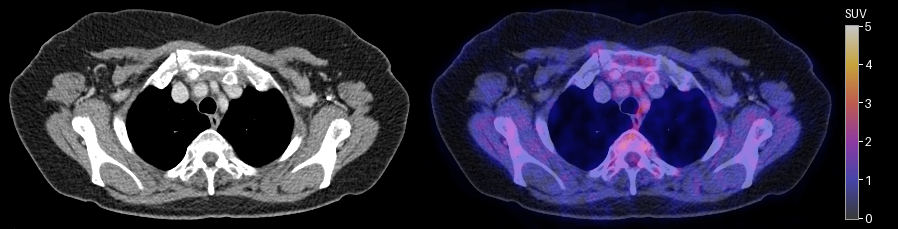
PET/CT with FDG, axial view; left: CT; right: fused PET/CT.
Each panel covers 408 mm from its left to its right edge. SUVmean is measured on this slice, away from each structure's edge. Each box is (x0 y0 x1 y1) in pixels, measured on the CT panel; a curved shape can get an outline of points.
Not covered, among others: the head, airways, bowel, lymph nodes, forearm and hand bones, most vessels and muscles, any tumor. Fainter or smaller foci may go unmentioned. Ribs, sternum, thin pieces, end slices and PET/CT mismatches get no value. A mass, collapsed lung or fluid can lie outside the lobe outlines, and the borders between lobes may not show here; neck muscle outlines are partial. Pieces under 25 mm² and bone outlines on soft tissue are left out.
Chest.
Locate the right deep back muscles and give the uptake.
At (183 171 206 190); SUVmean about 0.7.
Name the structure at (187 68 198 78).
Right clavicle.
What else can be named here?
Right upper lobe: (127 87 209 169); SUVmean about 0.5
Right scapula: outline 76,116 89,118 102,149 123,167 105,162 99,169 102,185 92,180 85,140 72,126; SUVmean about 1.5
Left clavicle: (223 70 237 84)
Right ribs: (144 56 174 89) and (115 119 131 150) and (168 147 192 176)
Left upper lobe: (218 88 291 164); SUVmean about 0.6
Sternum: (184 50 237 72)
Left ribs: (249 62 277 91) and (281 139 300 159) and (227 147 252 173)
Left scapula: outline 338,118 349,124 350,131 337,144 329,182 321,187 324,171 319,164 298,167 316,153 330,124; SUVmean about 1.3
Vertebrae (parts of two levels): (192 130 226 152) and (216 153 240 176) and (181 154 205 179) and (206 170 215 193); SUVmean about 2.2
Left deep back muscles: (216 171 240 189); SUVmean about 1.1